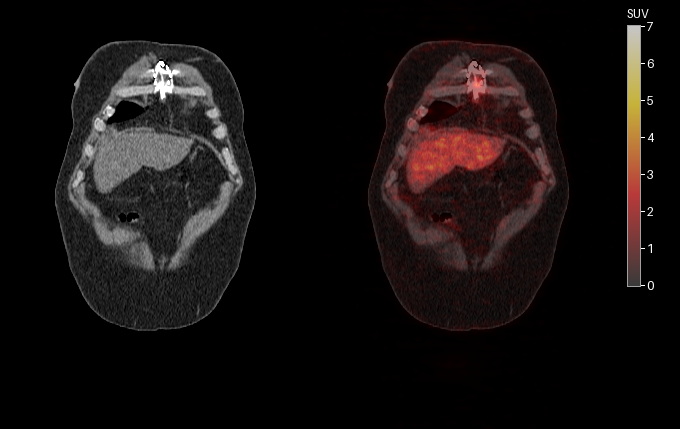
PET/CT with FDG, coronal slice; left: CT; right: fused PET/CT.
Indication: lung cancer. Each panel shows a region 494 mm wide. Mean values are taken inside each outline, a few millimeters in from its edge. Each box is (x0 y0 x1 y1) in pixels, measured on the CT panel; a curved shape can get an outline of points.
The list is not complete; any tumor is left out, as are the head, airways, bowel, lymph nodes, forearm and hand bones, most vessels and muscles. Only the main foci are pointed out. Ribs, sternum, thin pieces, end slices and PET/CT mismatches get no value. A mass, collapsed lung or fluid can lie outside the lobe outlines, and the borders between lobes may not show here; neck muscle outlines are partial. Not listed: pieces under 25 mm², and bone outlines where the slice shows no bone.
The plane lies in the front part of the trunk.
[{"structure": "liver", "location": "(93 131 192 192)", "uptake": "SUVmean 2.3"}, {"structure": "right middle lobe", "location": "(109 101 141 121)"}, {"structure": "sternum", "location": "(154 64 172 98)"}, {"structure": "right rib", "location": "(95 118 98 128)"}]